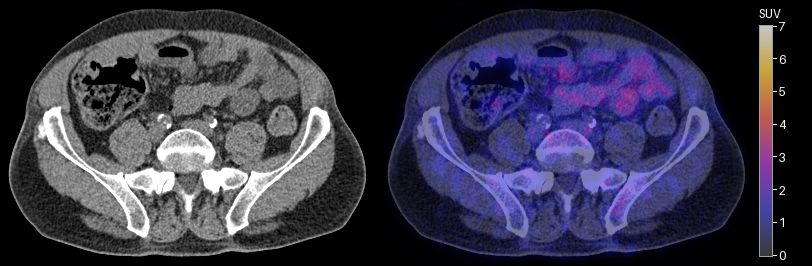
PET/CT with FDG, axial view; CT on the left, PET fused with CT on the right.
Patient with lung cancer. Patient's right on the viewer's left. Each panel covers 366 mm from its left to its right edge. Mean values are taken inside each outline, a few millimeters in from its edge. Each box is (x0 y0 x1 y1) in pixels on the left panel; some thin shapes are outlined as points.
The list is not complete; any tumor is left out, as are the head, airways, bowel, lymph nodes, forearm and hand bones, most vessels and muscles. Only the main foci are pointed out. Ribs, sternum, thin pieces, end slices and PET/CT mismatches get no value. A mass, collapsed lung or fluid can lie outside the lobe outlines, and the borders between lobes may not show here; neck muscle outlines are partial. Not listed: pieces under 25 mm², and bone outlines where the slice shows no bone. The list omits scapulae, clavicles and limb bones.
Pelvis.
Left iliac artery at (206 116 217 127). The right iliac artery is at (157 113 171 124). Left iliac vein at (183 119 214 137). Right iliac vein at (149 124 163 141). Left paraspinal muscles (194 199 222 238): mean SUV 0.7. The right paraspinal muscles are at (152 196 182 238), mean SUV 0.7. Left gluteus maximus at (260 224 277 230). The right gluteus maximus is at (80 215 126 237), mean SUV 0.5. Left gluteus medius outline 329,136 333,144 333,161 322,183 282,214 257,217 254,208 264,194 302,164: mean SUV 0.8. Right gluteus medius outline 40,145 48,145 64,161 111,194 122,208 122,217 100,214 50,184 38,163 37,148: mean SUV 1.0. The left iliopsoas muscle is at (224 122 305 170), mean SUV 0.8. Right iliopsoas muscle (69 122 148 172): mean SUV 0.8. Left pelvic bone outline 314,105 328,116 330,127 325,137 257,196 246,215 248,224 229,234 226,215 249,181 250,174 252,171 270,173 277,170 294,155 303,140 309,111: mean SUV 1.4. The right pelvic bone is at outline 52,107 60,107 66,137 80,158 101,173 122,173 126,186 139,199 148,218 145,237 127,227 126,213 113,193 88,170 69,160 46,135 41,137 44,113, mean SUV 1.2. Sacrum, (124 168 174 193) and (201 167 246 189) and (180 190 193 212), mean SUV 1.3. Vertebra, (157 130 214 160), mean SUV 1.8.